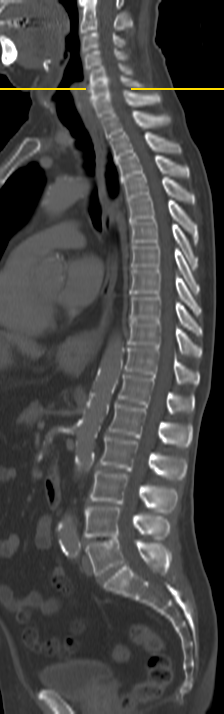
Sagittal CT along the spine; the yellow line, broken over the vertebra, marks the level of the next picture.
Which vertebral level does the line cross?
The slice is at C6.
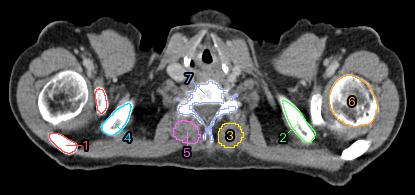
CT, axial slice, soft-tissue window.
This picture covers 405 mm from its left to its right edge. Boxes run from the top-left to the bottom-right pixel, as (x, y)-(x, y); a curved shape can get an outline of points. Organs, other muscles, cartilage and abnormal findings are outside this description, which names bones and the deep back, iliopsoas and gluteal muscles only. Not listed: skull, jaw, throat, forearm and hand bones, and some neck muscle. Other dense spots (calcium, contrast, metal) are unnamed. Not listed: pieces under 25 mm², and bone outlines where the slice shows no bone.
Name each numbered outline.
1: right scapula
2: left clavicle
3: left deep back muscles (part)
4: right clavicle
5: right deep back muscles (part)
6: left humerus
7: C6 vertebra
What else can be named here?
Part of C7: (221, 101)-(238, 108)
Right humerus: (38, 71)-(87, 124)
Left scapula: (342, 139)-(370, 159) and (311, 95)-(323, 127) and (333, 121)-(343, 128)